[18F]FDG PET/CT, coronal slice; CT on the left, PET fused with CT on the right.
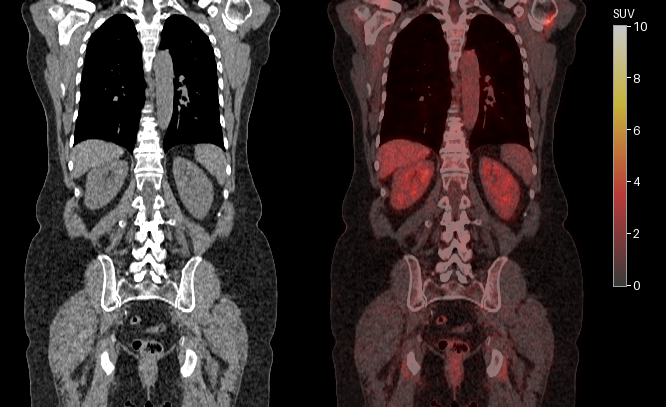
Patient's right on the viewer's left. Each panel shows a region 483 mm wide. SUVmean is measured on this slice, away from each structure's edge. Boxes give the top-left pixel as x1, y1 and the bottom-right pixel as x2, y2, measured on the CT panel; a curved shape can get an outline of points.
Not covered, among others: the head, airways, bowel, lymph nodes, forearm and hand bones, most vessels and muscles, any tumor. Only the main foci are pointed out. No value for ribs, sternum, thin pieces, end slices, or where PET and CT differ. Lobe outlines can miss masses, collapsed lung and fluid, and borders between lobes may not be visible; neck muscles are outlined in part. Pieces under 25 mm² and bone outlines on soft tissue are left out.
The plane lies in the back part of the trunk.
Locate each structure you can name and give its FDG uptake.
Left kidney, x1=172 y1=156 x2=212 y2=218, SUVmean about 2.5. The right kidney is at x1=84 y1=159 x2=128 y2=209, SUVmean about 2.7. Liver x1=72 y1=139 x2=123 y2=177: SUVmean about 2.6. The left lower lobe is at x1=164 y1=71 x2=224 y2=151, SUVmean about 0.6. Right lower lobe, x1=73 y1=68 x2=144 y2=151, SUVmean about 0.5. Left upper lobe x1=159 y1=15 x2=216 y2=85: SUVmean about 0.5. Right upper lobe x1=82 y1=15 x2=141 y2=80: SUVmean about 0.4. The spleen is at x1=194 y1=144 x2=225 y2=185, SUVmean about 1.4. Aorta, x1=153 y1=51 x2=173 y2=130, SUVmean about 1.7. Left deep back muscles at x1=168 y1=233 x2=185 y2=252. Right deep back muscles, x1=112 y1=234 x2=135 y2=262, SUVmean about 0.6. The left gluteus maximus is at x1=208 y1=298 x2=244 y2=406, SUVmean about 0.6. The right gluteus maximus is at x1=51 y1=291 x2=94 y2=406, SUVmean about 0.6. Left gluteus medius x1=196 y1=263 x2=219 y2=318: SUVmean about 0.6. The right gluteus medius is at x1=84 y1=259 x2=101 y2=307, SUVmean about 0.6. The left psoas is at outline 164,182 167,182 167,187 175,201 177,211 173,209 168,200 168,197 166,196 166,193 164,192. Right psoas at x1=120 y1=178 x2=133 y2=211. The left ilium is at x1=178 y1=255 x2=201 y2=312, SUVmean about 1.2. The left ischium is at x1=180 y1=347 x2=195 y2=376, SUVmean about 0.9. Left hip bone: x1=180 y1=336 x2=184 y2=344. Right ilium x1=98 y1=255 x2=118 y2=310: SUVmean about 1.0. Right ischium, x1=100 y1=349 x2=114 y2=374, SUVmean about 0.9. The sacrum is at x1=116 y1=270 x2=179 y2=307 and x1=125 y1=270 x2=144 y2=280, SUVmean about 0.9. Left clavicle: x1=199 y1=0 x2=220 y2=7. Right clavicle, x1=73 y1=0 x2=94 y2=12, SUVmean about 1.4. Left humerus, x1=224 y1=0 x2=250 y2=23, SUVmean about 1.1. The right humerus is at x1=49 y1=4 x2=64 y2=20, SUVmean about 0.7. The left scapula is at x1=221 y1=11 x2=236 y2=31 and x1=208 y1=4 x2=217 y2=16, SUVmean about 1.1. The right scapula is at x1=56 y1=0 x2=88 y2=46 and x1=61 y1=84 x2=63 y2=93, SUVmean about 1.1. The vertebrae (parts of 14 levels) are at x1=124 y1=0 x2=142 y2=10 and x1=153 y1=0 x2=170 y2=8 and x1=137 y1=11 x2=159 y2=25 and x1=140 y1=26 x2=158 y2=40 and x1=142 y1=41 x2=156 y2=53 and x1=144 y1=54 x2=153 y2=67 and x1=145 y1=118 x2=151 y2=119 and x1=139 y1=122 x2=155 y2=136 and x1=133 y1=137 x2=160 y2=151 and x1=134 y1=154 x2=162 y2=172 and x1=135 y1=173 x2=160 y2=188 and x1=133 y1=195 x2=142 y2=209 and x1=155 y1=195 x2=163 y2=207 and outline 156,210 158,210 160,218 164,221 174,219 173,224 168,222 158,223 156,243 151,230 147,230 144,234 144,239 140,241 140,227 138,224 134,224 133,221 138,212 140,212 142,225 145,221 152,221 and x1=142 y1=214 x2=144 y2=220 and x1=119 y1=221 x2=126 y2=226 and x1=134 y1=231 x2=138 y2=239 and x1=135 y1=231 x2=163 y2=260 and x1=131 y1=249 x2=134 y2=256 and x1=161 y1=249 x2=165 y2=258 and outline 147,253 151,255 151,258 156,263 160,264 160,269 157,273 152,263 148,260 143,263 139,269 134,269 133,263 142,261, SUVmean about 1.6. Right ribs at x1=120 y1=2 x2=122 y2=7 and x1=127 y1=13 x2=135 y2=18 and x1=94 y1=19 x2=102 y2=27 and x1=136 y1=24 x2=138 y2=31 and x1=84 y1=32 x2=88 y2=40 and x1=80 y1=45 x2=85 y2=53 and x1=77 y1=58 x2=82 y2=67 and x1=76 y1=73 x2=80 y2=85 and x1=76 y1=92 x2=79 y2=104 and x1=72 y1=111 x2=76 y2=121 and x1=70 y1=135 x2=72 y2=145 and x1=68 y1=161 x2=71 y2=170 and x1=74 y1=188 x2=78 y2=196. The left ribs are at x1=171 y1=2 x2=185 y2=14 and x1=161 y1=13 x2=167 y2=18 and x1=199 y1=24 x2=207 y2=31 and x1=160 y1=26 x2=162 y2=29 and x1=210 y1=36 x2=215 y2=42 and x1=215 y1=49 x2=219 y2=57 and x1=217 y1=62 x2=221 y2=72 and x1=218 y1=79 x2=222 y2=89 and x1=219 y1=96 x2=222 y2=106 and x1=220 y1=116 x2=224 y2=127 and x1=224 y1=139 x2=226 y2=147 and x1=227 y1=165 x2=229 y2=173 and x1=224 y1=189 x2=228 y2=198.
On PET there is increased uptake at x1=117 y1=173 x2=120 y2=177, in or next to the right kidney (peak SUV 4.1 in this picture).